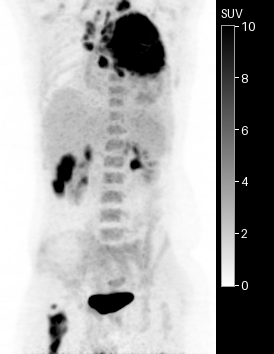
MIP of an FDG PET scan, seen from 25° left of the front (left anterior oblique), shoulders to thighs, in inverted gray scale.
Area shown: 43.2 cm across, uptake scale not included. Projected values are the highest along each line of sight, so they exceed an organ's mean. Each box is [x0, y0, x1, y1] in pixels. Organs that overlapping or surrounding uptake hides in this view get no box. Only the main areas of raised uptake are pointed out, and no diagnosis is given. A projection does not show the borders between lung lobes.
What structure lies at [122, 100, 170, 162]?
Spleen, projected value about SUV 2.8.
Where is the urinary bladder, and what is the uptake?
At [85, 290, 135, 317]; peak above SUV 10, the top of the scale.
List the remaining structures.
Left kidney: [111, 128, 164, 191]; peak above SUV 10, the top of the scale
Right kidney: [56, 145, 98, 206]; peak above SUV 10, the top of the scale
An area of increased uptake lies in the chest, covering [81, 0, 168, 102]; peak above SUV 10, the top of the scale. Increased uptake over the right femur covers [47, 311, 68, 353] (peak above SUV 10, the top of the scale). Focal uptake over the inferior vena cava, at [82, 143, 93, 162]: peak SUV 9.9 in this picture. There is a focus of increased uptake over the right femur (peak SUV 6.4 in this picture), at [50, 304, 57, 309].